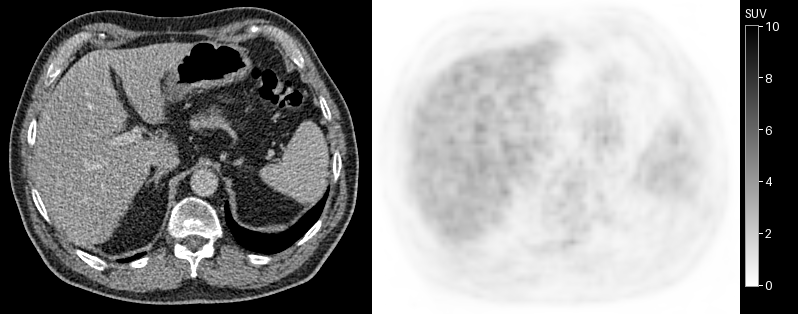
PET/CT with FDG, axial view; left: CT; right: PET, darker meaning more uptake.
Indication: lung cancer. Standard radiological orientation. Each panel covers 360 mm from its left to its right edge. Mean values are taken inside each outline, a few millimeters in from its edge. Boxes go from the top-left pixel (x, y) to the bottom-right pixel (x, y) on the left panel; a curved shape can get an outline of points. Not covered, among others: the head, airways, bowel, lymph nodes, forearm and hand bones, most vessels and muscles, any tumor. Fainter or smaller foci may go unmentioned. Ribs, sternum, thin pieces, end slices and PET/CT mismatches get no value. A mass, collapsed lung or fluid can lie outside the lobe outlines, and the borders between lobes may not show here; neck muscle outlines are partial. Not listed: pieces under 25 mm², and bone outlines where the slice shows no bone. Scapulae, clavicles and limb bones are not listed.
Lower chest and upper abdomen.
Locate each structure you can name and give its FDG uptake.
Right adrenal gland: (146, 170) to (166, 188). Liver (35, 42) to (192, 245): SUVmean about 2.4. Left lower lobe outline (327, 190) (316, 222) (280, 251) (246, 248) (236, 240) (227, 225) (226, 203) (238, 226) (260, 233) (283, 232) (316, 206): SUVmean about 0.6. Right lower lobe: (121, 253) to (142, 262). Pancreas: (190, 112) to (223, 128). Spleen, (258, 121) to (328, 203), SUVmean about 1.8. Stomach (166, 41) to (251, 98): SUVmean about 0.6. Aorta, (190, 169) to (217, 195), SUVmean about 1.8. The inferior vena cava is at (152, 153) to (179, 169), SUVmean about 1.6. The portal and splenic vein is at (112, 126) to (142, 145). Left deep back muscles, (200, 253) to (263, 285), SUVmean about 0.8. The right deep back muscles are at (113, 256) to (188, 288), SUVmean about 0.8. Vertebrae (parts of two levels) (170, 198) to (220, 237) and (204, 241) to (212, 252) and (175, 244) to (183, 252) and outline (183, 250) (192, 253) (205, 250) (211, 255) (201, 257) (197, 261) (194, 269) (195, 274) (192, 275) (190, 261) (185, 257) (176, 255) (176, 253) (180, 253): SUVmean about 1.6. The right ribs are at (46, 64) to (58, 82) and (29, 121) to (35, 145) and (33, 190) to (49, 222) and (78, 250) to (106, 269) and (132, 258) to (148, 266). The left ribs are at (293, 49) to (303, 65) and (320, 99) to (329, 118) and (333, 153) to (340, 180) and (298, 221) to (320, 245) and (249, 255) to (268, 263).